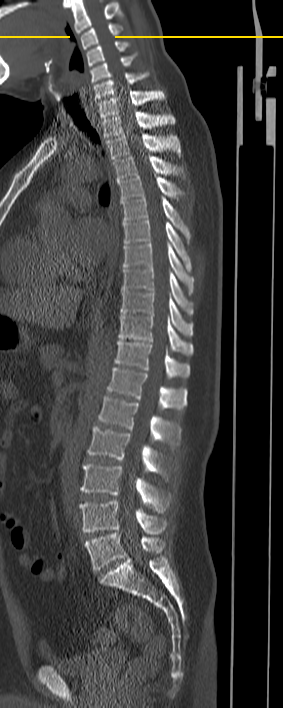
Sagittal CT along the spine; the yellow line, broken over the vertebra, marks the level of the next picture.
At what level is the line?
The line crosses the C3 vertebral body.
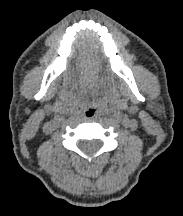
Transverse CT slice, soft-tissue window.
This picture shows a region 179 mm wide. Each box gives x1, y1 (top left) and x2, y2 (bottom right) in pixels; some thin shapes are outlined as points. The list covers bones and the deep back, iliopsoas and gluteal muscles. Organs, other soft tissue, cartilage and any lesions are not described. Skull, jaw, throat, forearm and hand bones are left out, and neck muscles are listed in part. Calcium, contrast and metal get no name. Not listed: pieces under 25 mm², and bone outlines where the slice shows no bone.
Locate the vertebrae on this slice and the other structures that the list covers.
The C3 vertebra is at x1=63 y1=123 x2=117 y2=159.